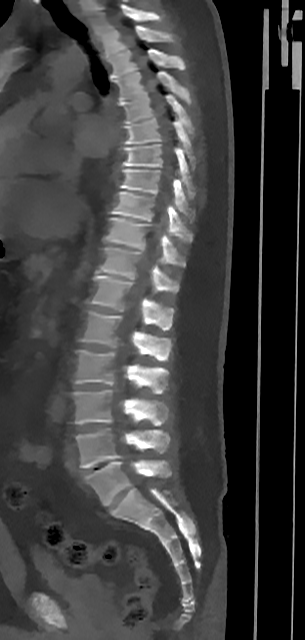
CT, side view through the middle of the spine, bone window.
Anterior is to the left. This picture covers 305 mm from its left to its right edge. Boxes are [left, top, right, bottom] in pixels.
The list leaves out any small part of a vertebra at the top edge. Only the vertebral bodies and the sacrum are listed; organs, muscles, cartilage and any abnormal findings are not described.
Vertebral bodies, top to bottom:
C7: [83, 0, 95, 11] (only partly shown)
T1: [91, 10, 109, 30]
T2: [103, 30, 122, 52]
T3: [111, 52, 135, 74]
T4: [119, 72, 141, 97]
T5: [124, 95, 152, 120]
T6: [128, 120, 159, 143]
T7: [128, 144, 161, 165]
T8: [125, 168, 158, 191]
T9: [118, 192, 154, 217]
T10: [110, 216, 149, 246]
T11: [106, 246, 138, 275]
T12: [96, 276, 129, 307]
L1: [84, 312, 119, 343]
L2: [75, 350, 113, 381]
L3: [74, 390, 110, 421]
L4: [78, 428, 115, 467]
L5: [88, 462, 127, 501]
Sacrum and coccyx: [110, 486, 200, 629]